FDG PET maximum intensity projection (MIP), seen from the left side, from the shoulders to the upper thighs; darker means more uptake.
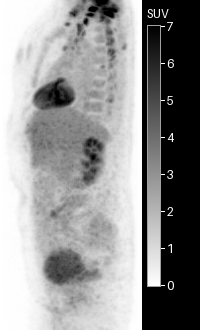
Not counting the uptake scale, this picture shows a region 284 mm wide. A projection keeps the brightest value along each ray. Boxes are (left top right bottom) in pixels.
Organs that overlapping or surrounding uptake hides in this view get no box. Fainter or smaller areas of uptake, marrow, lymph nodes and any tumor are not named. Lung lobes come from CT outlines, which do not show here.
The heart is at (31 68 83 113), peak above the display maximum of SUV 7. The liver is at (21 101 111 185), around SUV 3.2 as projected. Bladder, (43 251 88 287), SUV up to 5.8 here. The kidney region is at (75 131 107 191), peak above the display maximum of SUV 7.
An area of increased uptake lies at the level of the lower neck, covering (87 0 118 13); peak above the display maximum of SUV 7. A focus of increased uptake lies at the level of the lower neck or upper chest, at (98 8 115 23); peak above the display maximum of SUV 7. A focus of increased uptake lies at the level of the lower neck or upper chest, at (84 12 97 18); peak above the display maximum of SUV 7. There is a focus of increased uptake at the level of the lower neck or upper chest (peak above the display maximum of SUV 7), at (82 17 89 26). Focal uptake at the level of the lower neck or upper chest, at (72 13 79 17): SUV up to 6.6 here. A focus of increased uptake lies at the level of the lower neck or upper chest, at (69 4 84 14); SUV up to 5.9 here.